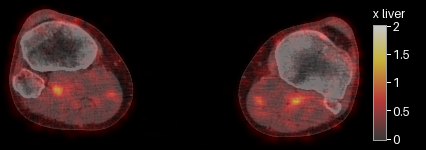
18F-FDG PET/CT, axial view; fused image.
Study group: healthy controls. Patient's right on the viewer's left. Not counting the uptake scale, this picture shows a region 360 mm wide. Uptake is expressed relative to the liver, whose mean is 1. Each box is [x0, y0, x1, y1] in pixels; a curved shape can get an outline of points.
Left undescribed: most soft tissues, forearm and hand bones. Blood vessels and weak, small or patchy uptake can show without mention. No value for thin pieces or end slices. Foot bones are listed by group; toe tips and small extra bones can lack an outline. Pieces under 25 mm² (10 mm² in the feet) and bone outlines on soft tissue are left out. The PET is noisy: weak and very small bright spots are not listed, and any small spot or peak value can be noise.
Knee region.
Left fibula at [323, 98, 341, 113]. Right fibula, [13, 70, 44, 98], mean uptake 0.2 times the liver's. The left tibia is at [275, 30, 352, 99], mean uptake 0.1 times the liver's. Right tibia [21, 21, 97, 71]: mean uptake 0.1 times the liver's.